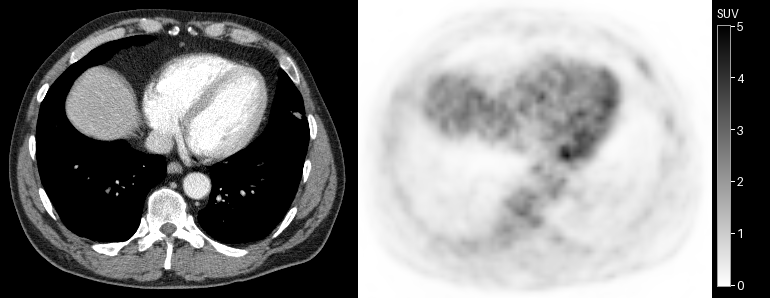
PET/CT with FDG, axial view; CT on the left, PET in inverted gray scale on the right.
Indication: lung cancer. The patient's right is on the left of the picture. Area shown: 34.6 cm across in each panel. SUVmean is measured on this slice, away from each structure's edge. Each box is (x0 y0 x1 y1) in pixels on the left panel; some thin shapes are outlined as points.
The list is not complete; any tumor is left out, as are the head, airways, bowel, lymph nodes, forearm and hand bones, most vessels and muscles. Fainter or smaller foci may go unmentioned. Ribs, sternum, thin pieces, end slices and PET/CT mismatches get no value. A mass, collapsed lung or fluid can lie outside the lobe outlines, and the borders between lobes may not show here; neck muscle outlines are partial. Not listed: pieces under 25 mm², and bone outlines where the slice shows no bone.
Level of the lung bases and upper abdomen.
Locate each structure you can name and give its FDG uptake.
Anatomy and uptake:
- Liver: (65 67 139 139); SUVmean 2.1
- Left lower lobe: (199 127 309 244); SUVmean 0.5
- Right lower lobe: (36 80 166 241); SUVmean 0.4
- Right middle lobe: outline 134,36 144,36 146,41 120,47 101,63 85,67 75,78 56,83 71,65 90,51 105,43
- Left upper lobe: (264 71 309 133); SUVmean 0.4
- Myocardium: outline 242,65 260,71 266,80 269,99 263,121 243,149 223,158 207,158 196,148 207,150 229,144 250,124 261,101 259,80 252,73 242,73 231,79 209,109 196,120 189,139 184,133 184,116 213,82; SUVmean 2.0
- Right atrium: (142 87 178 139); SUVmean 1.7
- Left ventricle: (190 74 260 149); SUVmean 2.6
- Right ventricle: (154 53 241 119); SUVmean 1.8
- Aorta: (184 173 210 198); SUVmean 1.9
- Inferior vena cava: (145 133 172 153)
- Left deep back muscles: (174 245 235 275); SUVmean 0.7
- Right deep back muscles: (97 245 163 273); SUVmean 0.8
- Vertebrae (parts of two levels): (139 189 203 250) and (165 244 172 268); SUVmean 2.0
- Right ribs: (71 54 76 63) and (37 84 47 101) and (30 136 35 158) and (39 188 53 216) and (135 219 147 241) and (93 242 126 255)
- Left ribs: (284 62 298 81) and (308 114 315 138) and (304 160 310 179) and (274 207 296 235) and (186 217 205 242) and (211 242 247 255)